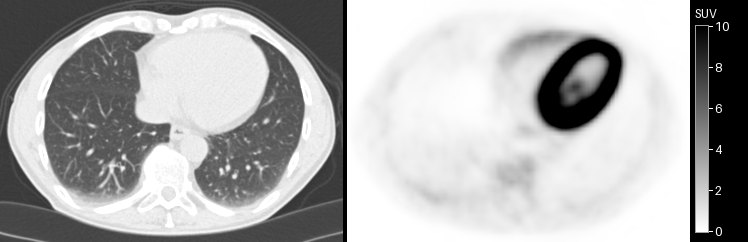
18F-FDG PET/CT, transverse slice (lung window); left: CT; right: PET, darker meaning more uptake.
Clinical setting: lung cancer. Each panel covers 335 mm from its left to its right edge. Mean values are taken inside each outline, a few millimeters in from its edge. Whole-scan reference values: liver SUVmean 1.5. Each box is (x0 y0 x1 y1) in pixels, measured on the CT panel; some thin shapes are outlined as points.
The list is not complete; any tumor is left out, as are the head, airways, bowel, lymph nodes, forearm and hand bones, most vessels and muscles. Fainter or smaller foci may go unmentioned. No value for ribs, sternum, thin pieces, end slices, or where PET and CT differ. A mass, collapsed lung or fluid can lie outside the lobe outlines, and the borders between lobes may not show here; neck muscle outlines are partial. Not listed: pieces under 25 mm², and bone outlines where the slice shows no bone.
Thoracic level.
[{"structure": "left lower lobe", "location": "(195 98 303 206)", "uptake": "SUVmean 0.6, well below the liver"}, {"structure": "right lower lobe", "location": "(44 90 169 203)", "uptake": "SUVmean 0.6, well below the liver"}, {"structure": "right middle lobe", "location": "(47 30 152 95)", "uptake": "SUVmean 0.4, well below the liver"}, {"structure": "left upper lobe", "location": "(265 49 301 103)", "uptake": "SUVmean 0.4, well below the liver"}, {"structure": "myocardium", "location": "outline 242,42 254,44 265,55 268,64 265,89 246,117 223,128 212,128 190,112 187,90 210,59", "uptake": "above SUV 10, the top of the scale"}, {"structure": "right atrium", "location": "(141 70 181 112)", "uptake": "SUVmean 1.0, below the liver"}, {"structure": "left ventricle", "location": "(198 50 260 117)", "uptake": "SUVmean 6.9, well above the liver"}, {"structure": "right ventricle", "location": "(155 32 243 91)", "uptake": "SUVmean 2.3, above the liver"}, {"structure": "aorta", "location": "(181 135 206 161)", "uptake": "SUVmean 0.9, below the liver"}, {"structure": "inferior vena cava", "location": "(138 101 169 121)", "uptake": "SUVmean 0.5, well below the liver"}, {"structure": "left deep back muscles", "location": "(173 210 217 226)", "uptake": "SUVmean 0.8"}, {"structure": "right deep back muscles", "location": "(121 207 163 225)", "uptake": "SUVmean 0.9"}, {"structure": "vertebrae (parts of two levels)", "location": "(138 145 195 214) and (165 213 172 226)", "uptake": "SUVmean 2.3"}, {"structure": "right ribs", "location": "(78 25 103 46) and (38 75 51 100) and (36 113 43 134) and (39 145 47 169) and outline 144,182 149,185 148,192 133,201 131,205 115,211 96,211 132,198 142,189 and (55 187 78 208)"}, {"structure": "left ribs", "location": "(250 24 285 52) and (301 81 311 104) and (302 119 309 138) and (287 153 297 175) and (187 183 193 193) and (253 192 278 212) and (200 198 231 215)"}]